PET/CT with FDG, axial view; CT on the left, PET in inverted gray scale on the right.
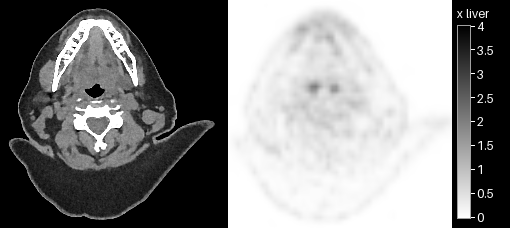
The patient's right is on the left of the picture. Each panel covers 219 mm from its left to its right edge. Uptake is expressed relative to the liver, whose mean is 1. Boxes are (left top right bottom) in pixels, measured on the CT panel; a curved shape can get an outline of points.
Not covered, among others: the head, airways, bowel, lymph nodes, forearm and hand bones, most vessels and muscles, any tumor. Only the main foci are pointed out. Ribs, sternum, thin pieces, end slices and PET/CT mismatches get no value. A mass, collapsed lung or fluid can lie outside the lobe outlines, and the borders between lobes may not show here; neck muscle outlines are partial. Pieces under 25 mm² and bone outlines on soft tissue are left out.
Level of the middle cervical spine.
Outlined structures:
- Cervical vertebra: (83 105 112 118) and (115 108 125 115) and (70 109 78 116) and (107 120 123 130) and (73 122 88 131)
There is a focus of increased uptake at the level of the middle of the neck, right of the midline, in front of the spine (peak uptake 2.0 times the liver's mean), at (81 83 91 91). Focal uptake at the level of the middle of the neck, near the midline, in front of the spine, at (103 85 109 91): peak uptake 1.6 times the liver's mean.